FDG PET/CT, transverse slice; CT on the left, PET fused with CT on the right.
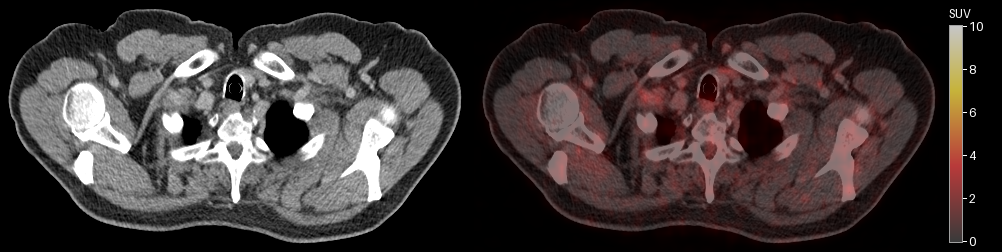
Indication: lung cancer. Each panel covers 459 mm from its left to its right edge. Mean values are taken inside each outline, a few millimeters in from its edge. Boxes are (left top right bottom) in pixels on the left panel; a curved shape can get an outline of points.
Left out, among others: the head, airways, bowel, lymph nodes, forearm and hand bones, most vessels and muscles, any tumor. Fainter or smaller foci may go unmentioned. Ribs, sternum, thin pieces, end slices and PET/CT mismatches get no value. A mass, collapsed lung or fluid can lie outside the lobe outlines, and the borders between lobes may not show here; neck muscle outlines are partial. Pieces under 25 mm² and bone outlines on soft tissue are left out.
The slice passes through the thoracic inlet.
Anatomy and uptake:
- Left upper lobe: (266 103 305 154); SUVmean 0.5
- Right upper lobe: (185 120 194 140)
- Left thyroid lobe: (235 69 254 86)
- Left deep back muscles: (243 165 274 196); SUVmean 0.8
- Right deep back muscles: (194 161 230 191); SUVmean 0.9
- Left clavicle: (255 52 294 80); SUVmean 0.5
- Right clavicle: (173 50 216 77); SUVmean 0.6
- Left humerus: (376 105 396 126)
- Right humerus: (62 82 107 135); SUVmean 0.5
- Left scapula: (344 118 393 200); SUVmean 1.3
- Right scapula: (77 113 130 152) and (73 150 93 183); SUVmean 0.9
- Vertebrae (parts of two levels): (218 114 251 141) and outline 246,140 268,159 246,163 238,176 238,199 233,201 232,177 226,163 220,159 209,162 198,159 218,143 223,143 229,158 235,162 243,153; SUVmean 1.0
- Right ribs: (163 115 182 132) and (210 119 216 124) and (172 140 211 159)
- Left ribs: (294 104 311 120) and (300 135 322 159) and (254 137 268 149)